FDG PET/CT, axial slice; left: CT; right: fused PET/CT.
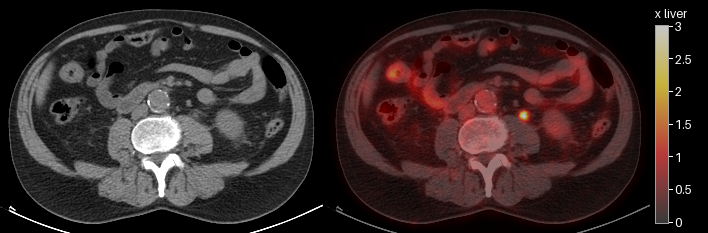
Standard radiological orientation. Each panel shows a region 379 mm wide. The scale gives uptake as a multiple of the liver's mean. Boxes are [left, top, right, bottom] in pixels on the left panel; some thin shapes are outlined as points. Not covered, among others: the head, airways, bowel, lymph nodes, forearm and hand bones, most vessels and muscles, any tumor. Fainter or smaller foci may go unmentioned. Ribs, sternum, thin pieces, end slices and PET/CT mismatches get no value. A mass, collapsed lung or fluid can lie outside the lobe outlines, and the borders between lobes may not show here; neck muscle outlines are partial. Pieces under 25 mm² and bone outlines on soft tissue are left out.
Abdomen.
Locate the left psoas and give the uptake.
At [181, 118, 210, 154]; mean uptake 0.3 times the liver's.
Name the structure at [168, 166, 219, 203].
Left deep back muscles, mean uptake 0.2 times the liver's.
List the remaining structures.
Aorta: [147, 90, 169, 112]; mean uptake 0.8 times the liver's
Right deep back muscles: [100, 171, 155, 204]; mean uptake 0.3 times the liver's
Left kidney: [216, 110, 242, 137]
Vertebrae (parts of two levels): [132, 118, 178, 153] and [170, 154, 183, 167] and outline 168,157 172,160 173,165 164,174 163,195 160,196 156,175 150,168 145,167 145,162 151,162 159,168; mean uptake 0.5 times the liver's
Right psoas: [109, 119, 130, 160]; mean uptake 0.3 times the liver's
Inferior vena cava: [132, 104, 147, 118]
Liver: [36, 63, 53, 104]
Further areas of uptake in the abdomen or pelvis: [193, 112, 199, 118]; peak over 3 x liver, where the scale ends.